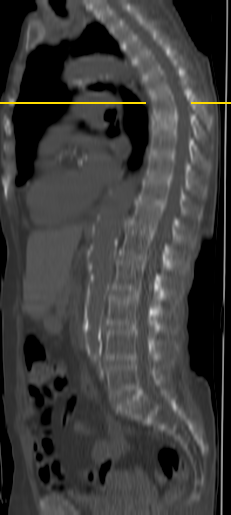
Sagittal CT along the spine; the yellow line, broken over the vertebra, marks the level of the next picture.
The line runs through the body of T7.
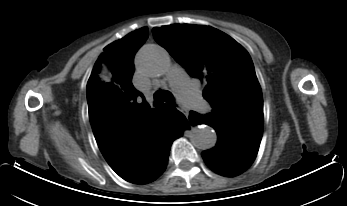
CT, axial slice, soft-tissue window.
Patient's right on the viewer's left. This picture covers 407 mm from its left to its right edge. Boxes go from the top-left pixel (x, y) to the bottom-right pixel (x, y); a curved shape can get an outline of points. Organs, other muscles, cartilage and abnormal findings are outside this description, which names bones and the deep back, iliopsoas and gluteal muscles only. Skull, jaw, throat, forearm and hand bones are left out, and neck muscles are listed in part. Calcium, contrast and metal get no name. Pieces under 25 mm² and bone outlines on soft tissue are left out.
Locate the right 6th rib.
At (89, 134) to (97, 153).
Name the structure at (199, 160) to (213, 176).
Left 8th rib.
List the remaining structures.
Right 5th rib: (82, 103) to (87, 121)
Right 4th rib: (82, 69) to (90, 88)
Sternum: (148, 16) to (172, 25)
Left 4th rib: (233, 35) to (253, 53)
Left 5th rib: (256, 70) to (264, 88)
T7 vertebra: (172, 139) to (197, 164) and (169, 168) to (199, 181)
Right 7th rib: (105, 165) to (130, 188)
Left 7th rib: (254, 136) to (265, 166)
Right humerus: (25, 90) to (42, 111)
Left humerus: (299, 75) to (317, 93)
Left 6th rib: (264, 103) to (268, 121)
Right scapula: (80, 159) to (104, 183)
Left deep back muscles: (192, 175) to (216, 188)
Right deep back muscles: (163, 177) to (184, 189)